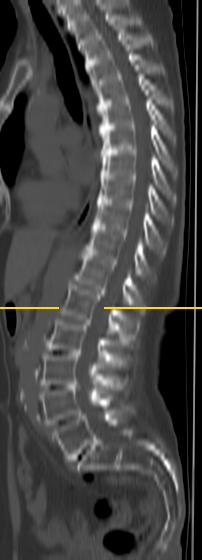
The yellow line on this side view shows where the following axial slice lies.
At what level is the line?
The line runs through the body of L1.
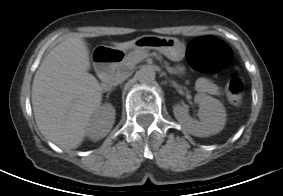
Axial CT, soft-tissue window.
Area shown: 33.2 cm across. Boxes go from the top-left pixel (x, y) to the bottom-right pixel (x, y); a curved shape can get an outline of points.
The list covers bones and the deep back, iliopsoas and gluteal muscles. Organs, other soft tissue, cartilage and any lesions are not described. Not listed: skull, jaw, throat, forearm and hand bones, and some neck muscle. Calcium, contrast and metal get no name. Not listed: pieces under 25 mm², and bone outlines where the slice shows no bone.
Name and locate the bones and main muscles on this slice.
Labeled structures:
Part of T12: (144, 147) to (151, 158)
L1: (116, 86) to (179, 141)
Left rib 10: (252, 90) to (256, 103)
Left rib 11: (233, 127) to (243, 140)
Left rib 12: (202, 146) to (215, 149)
Right rib 10: (26, 98) to (30, 114)
Right rib 11: (49, 142) to (60, 152)
Right rib 12: (78, 151) to (90, 155)
Left paraspinal muscles: (154, 134) to (202, 169)
Right paraspinal muscles: (85, 143) to (141, 174)